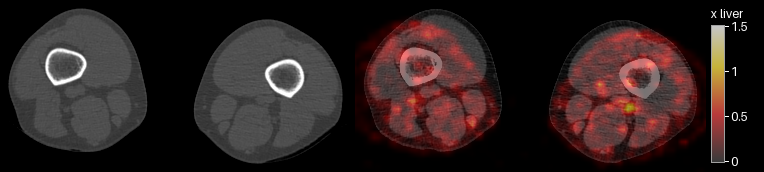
FDG PET/CT, axial view (bone window); left: CT; right: fused PET/CT.
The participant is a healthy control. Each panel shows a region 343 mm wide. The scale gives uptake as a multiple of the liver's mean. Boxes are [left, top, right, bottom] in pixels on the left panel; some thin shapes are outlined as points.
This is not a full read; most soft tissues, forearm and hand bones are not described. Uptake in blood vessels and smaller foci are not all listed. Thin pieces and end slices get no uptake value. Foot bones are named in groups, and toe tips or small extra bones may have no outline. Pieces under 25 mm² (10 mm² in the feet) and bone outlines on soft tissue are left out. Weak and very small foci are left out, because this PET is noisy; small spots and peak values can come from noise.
The slice passes through the thighs.
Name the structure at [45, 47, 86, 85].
Right femur, mean uptake 0.2 times the liver's.
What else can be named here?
Left femur: [264, 58, 304, 98]; mean uptake 0.2 times the liver's